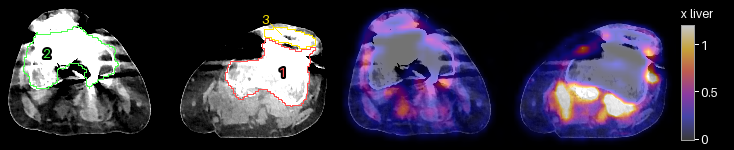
18F-FDG PET/CT, axial view; CT on the left, PET fused with CT on the right.
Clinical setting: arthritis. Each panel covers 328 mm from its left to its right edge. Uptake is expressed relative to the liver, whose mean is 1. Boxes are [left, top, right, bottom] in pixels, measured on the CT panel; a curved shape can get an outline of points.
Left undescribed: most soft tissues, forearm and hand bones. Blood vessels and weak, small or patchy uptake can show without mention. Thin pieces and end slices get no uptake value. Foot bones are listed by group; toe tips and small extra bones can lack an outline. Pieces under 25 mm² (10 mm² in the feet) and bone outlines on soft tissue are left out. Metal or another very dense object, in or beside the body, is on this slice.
At or near the knees.
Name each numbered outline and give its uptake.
1: left femur, mean uptake 0.1 times the liver's away from the foci
2: right femur, mean uptake 0.1 times the liver's
3: left patella, mean uptake 0.2 times the liver's
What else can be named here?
Right patella: [35, 12, 74, 33]; mean uptake 0.3 times the liver's
There is a focus of increased uptake in the left knee region, next to the left femur (peak over 1.2 x liver, where the scale ends), at [258, 93, 295, 118]. There is a focus of increased uptake at the edge of the left femur (peak over 1.2 x liver, where the scale ends), at [214, 82, 259, 119]. There is a focus of increased uptake at the edge of the left femur (peak over 1.2 x liver, where the scale ends), at [305, 68, 317, 83]. There is a focus of increased uptake at the edge of the left femur (peak uptake 1.0 times the liver's mean), at [305, 49, 312, 56]. Blood vessels and other physiologic uptake can look like this, as can disease.